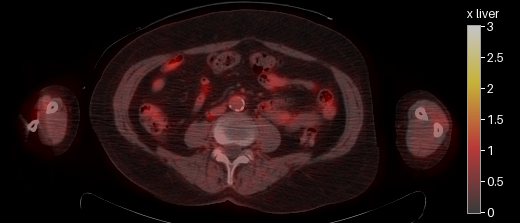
[18F]FDG PET/CT, axial view; fused image.
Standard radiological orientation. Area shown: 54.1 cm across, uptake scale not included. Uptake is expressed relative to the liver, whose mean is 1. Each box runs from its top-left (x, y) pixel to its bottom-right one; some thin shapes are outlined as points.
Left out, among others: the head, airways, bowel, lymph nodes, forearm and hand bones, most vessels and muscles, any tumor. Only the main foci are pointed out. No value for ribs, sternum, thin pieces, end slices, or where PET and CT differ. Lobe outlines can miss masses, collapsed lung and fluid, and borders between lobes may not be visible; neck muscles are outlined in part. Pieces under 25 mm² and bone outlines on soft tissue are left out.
Abdomen.
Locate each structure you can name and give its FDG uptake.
Aorta: (228, 96) to (243, 110). IVC: (211, 105) to (226, 114). Left paraspinal muscles (236, 161) to (283, 193): about 0.3 x liver. Right paraspinal muscles, (178, 158) to (225, 191), about 0.3 x liver. The left psoas muscle is at (258, 120) to (278, 150), about 0.3 x liver. Right psoas muscle, (186, 121) to (209, 147), about 0.3 x liver. Vertebrae (parts of two levels) at outline (218, 124) (223, 125) (228, 138) (243, 141) (251, 137) (251, 142) (247, 145) (218, 142) (214, 136) (214, 129) and (212, 149) to (219, 155) and (246, 151) to (252, 158) and outline (219, 154) (225, 156) (230, 162) (242, 156) (248, 160) (240, 162) (235, 166) (232, 171) (232, 182) (230, 184) (228, 183) (226, 164) (216, 158).